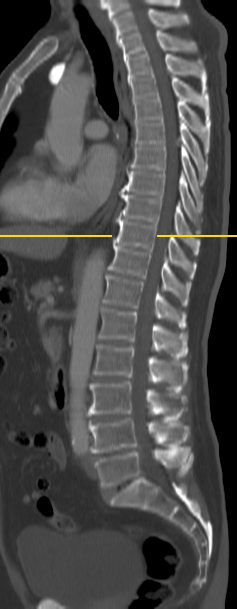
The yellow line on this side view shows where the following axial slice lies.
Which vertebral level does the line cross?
The line crosses the T10 vertebral body.
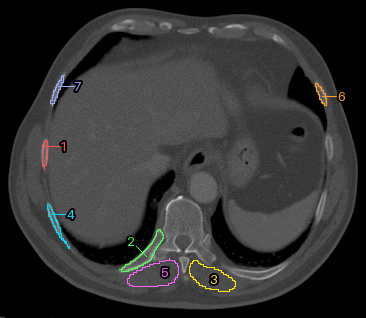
Transverse CT slice, bone window.
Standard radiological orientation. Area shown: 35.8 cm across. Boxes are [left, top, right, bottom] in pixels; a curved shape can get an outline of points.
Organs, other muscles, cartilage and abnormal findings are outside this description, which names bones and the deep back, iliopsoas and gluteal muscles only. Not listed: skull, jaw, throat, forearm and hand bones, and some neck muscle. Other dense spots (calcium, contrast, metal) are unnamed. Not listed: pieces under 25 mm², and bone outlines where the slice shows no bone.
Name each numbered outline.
1: right 8th rib
2: right 10th rib
3: left deep back muscles
4: right 9th rib
5: right deep back muscles
6: left 7th rib
7: right 7th rib
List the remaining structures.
Part of T9: [179, 257, 189, 271]
T10 vertebra: [153, 197, 212, 265]
Left 8th rib: [326, 137, 332, 160]
Left 9th rib: [316, 192, 325, 223]
Left 10th rib: [222, 263, 286, 279] and [203, 235, 209, 248]
Sternum: [183, 29, 195, 33]